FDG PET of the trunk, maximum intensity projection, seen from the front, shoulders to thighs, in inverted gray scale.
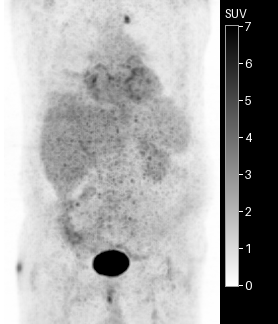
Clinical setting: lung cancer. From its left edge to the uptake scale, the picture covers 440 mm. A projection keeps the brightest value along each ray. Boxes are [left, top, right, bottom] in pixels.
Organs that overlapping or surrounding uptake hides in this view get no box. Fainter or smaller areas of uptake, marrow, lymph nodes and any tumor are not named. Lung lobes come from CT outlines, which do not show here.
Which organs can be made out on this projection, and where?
[{"structure": "heart", "location": "[82, 53, 164, 111]", "uptake": "peak SUV 5.4 in this picture"}, {"structure": "liver", "location": "[38, 95, 141, 201]", "uptake": "projected value about SUV 2.7"}, {"structure": "spleen", "location": "[130, 97, 189, 158]", "uptake": "projected value about SUV 2.1"}, {"structure": "left kidney", "location": "[133, 137, 174, 186]", "uptake": "peak SUV 4.2 in this picture"}, {"structure": "right kidney", "location": "[55, 134, 92, 186]", "uptake": "peak SUV 4.2 in this picture"}, {"structure": "urinary bladder", "location": "[91, 247, 130, 279]", "uptake": "peak over SUV 7, where the scale ends"}]
A focus of increased uptake lies in the left lung field, in or next to the left upper lobe, at [123, 14, 130, 24]; peak SUV 5.3 in this picture. Focal uptake in the chest, right of the midline, at [82, 70, 90, 78]: peak SUV 3.7 in this picture. There is a focus of increased uptake in the chest, left of the midline (peak SUV 3.6 in this picture), at [131, 55, 141, 64].